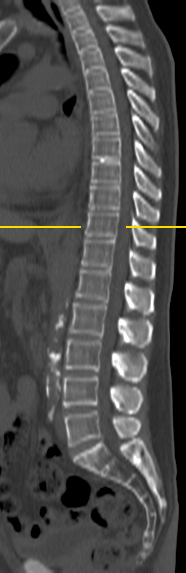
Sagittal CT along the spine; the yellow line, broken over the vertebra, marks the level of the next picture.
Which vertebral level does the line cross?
The slice is at T11.
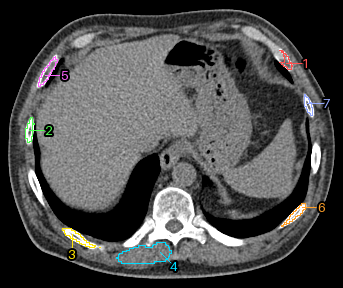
Transverse CT slice, soft-tissue window.
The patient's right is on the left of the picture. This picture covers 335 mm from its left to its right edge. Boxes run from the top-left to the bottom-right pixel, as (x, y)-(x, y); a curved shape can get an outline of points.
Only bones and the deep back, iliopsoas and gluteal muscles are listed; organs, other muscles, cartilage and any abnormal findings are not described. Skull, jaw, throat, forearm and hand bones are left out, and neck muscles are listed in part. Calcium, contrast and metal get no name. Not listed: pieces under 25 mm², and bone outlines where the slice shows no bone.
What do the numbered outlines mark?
1: left rib 7
2: right rib 8
3: right rib 10
4: right paraspinal muscles
5: right rib 7
6: left rib 10
7: left rib 8
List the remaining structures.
T11: (149, 188)-(205, 244)
Left rib 9: (312, 142)-(320, 172)
Left rib 11: outline (197, 217) (214, 230) (233, 239) (243, 240) (243, 244) (232, 246) (218, 240) (195, 222)
Right rib 9: (29, 170)-(41, 202)
Right rib 11: (122, 219)-(152, 246)
Left paraspinal muscles: (179, 240)-(240, 263)